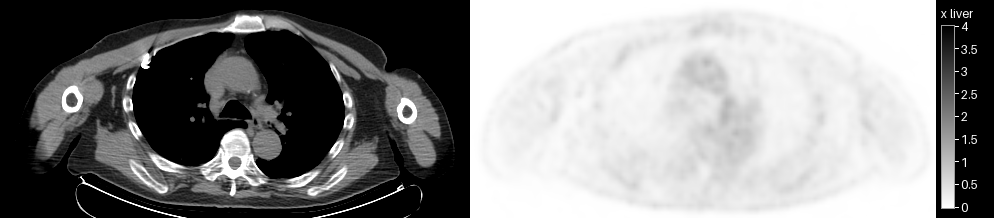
18F-FDG PET/CT, axial view; left: CT; right: PET, darker meaning more uptake.
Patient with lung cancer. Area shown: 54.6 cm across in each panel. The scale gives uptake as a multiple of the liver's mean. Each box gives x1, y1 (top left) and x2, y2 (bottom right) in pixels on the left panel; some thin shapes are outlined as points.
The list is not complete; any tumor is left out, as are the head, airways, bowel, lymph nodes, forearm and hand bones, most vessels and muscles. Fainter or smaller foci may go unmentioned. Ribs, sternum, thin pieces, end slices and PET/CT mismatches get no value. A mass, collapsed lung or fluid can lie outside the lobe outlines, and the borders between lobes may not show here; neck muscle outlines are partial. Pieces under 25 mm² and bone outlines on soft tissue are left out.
Chest.
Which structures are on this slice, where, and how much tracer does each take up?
Left lower lobe, x1=257 y1=141 x2=319 y2=177, mean uptake 0.3 times the liver's. Right lower lobe at x1=212 y1=137 x2=220 y2=156. Left upper lobe x1=245 y1=30 x2=343 y2=160: mean uptake 0.2 times the liver's. The right upper lobe is at x1=133 y1=33 x2=234 y2=165, mean uptake 0.2 times the liver's. Aorta, x1=222 y1=57 x2=257 y2=91 and x1=252 y1=129 x2=280 y2=159, mean uptake 0.8 times the liver's. Left deep back muscles at x1=238 y1=179 x2=256 y2=194. The right deep back muscles are at x1=202 y1=176 x2=228 y2=191. The left humerus is at x1=398 y1=98 x2=416 y2=123, mean uptake 0.3 times the liver's. Right humerus, x1=62 y1=86 x2=82 y2=112, mean uptake 0.2 times the liver's. Left scapula at outline 343,167 346,168 346,171 337,182 314,194 308,192 309,189 326,183. The right scapula is at outline 131,161 142,166 158,183 165,186 166,190 160,192 144,182 132,169. Sternum: x1=223 y1=15 x2=263 y2=32. Vertebrae (parts of two levels) at x1=224 y1=131 x2=247 y2=141 and outline 224,141 233,147 241,145 242,141 247,142 249,151 245,166 259,180 259,184 251,184 242,175 231,178 222,173 212,180 205,177 208,171 223,162 and x1=230 y1=182 x2=234 y2=194. Right ribs at x1=141 y1=54 x2=148 y2=67 and x1=127 y1=76 x2=134 y2=89 and x1=124 y1=99 x2=132 y2=112 and x1=129 y1=123 x2=141 y2=139 and x1=203 y1=150 x2=221 y2=172 and x1=153 y1=155 x2=185 y2=171. Left ribs: x1=330 y1=65 x2=339 y2=81 and x1=343 y1=94 x2=351 y2=107 and x1=344 y1=116 x2=352 y2=128 and x1=330 y1=141 x2=342 y2=157 and x1=248 y1=156 x2=258 y2=172 and x1=287 y1=171 x2=318 y2=187.